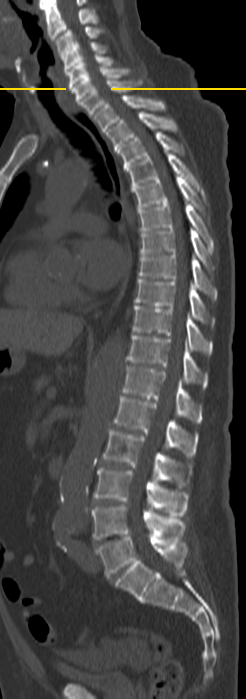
Sagittal CT along the spine; the yellow line, broken over the vertebra, marks the level of the next picture.
The line runs through the body of C6.
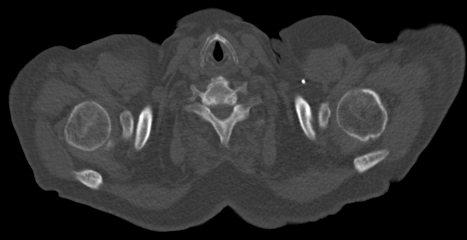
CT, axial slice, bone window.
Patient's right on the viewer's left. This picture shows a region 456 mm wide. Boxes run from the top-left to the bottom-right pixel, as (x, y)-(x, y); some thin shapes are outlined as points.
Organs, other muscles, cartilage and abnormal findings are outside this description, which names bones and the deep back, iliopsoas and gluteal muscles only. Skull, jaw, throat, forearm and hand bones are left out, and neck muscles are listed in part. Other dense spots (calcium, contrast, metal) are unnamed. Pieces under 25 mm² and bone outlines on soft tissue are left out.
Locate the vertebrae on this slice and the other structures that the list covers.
[{"structure": "C6 vertebra", "location": "(189, 77)-(246, 104)"}, {"structure": "part of C7", "location": "outline (235, 95) (235, 105) (252, 97) (260, 98) (260, 102) (248, 109) (246, 117) (234, 123) (226, 143) (228, 147) (224, 147) (211, 122) (184, 108) (193, 103) (202, 105) (205, 100) (211, 103) (205, 105) (211, 113) (223, 120) (233, 111) (235, 105) (227, 102)"}, {"structure": "left clavicle", "location": "(295, 94)-(317, 140)"}, {"structure": "right clavicle", "location": "(132, 105)-(151, 150)"}, {"structure": "left humerus", "location": "(336, 88)-(387, 141)"}, {"structure": "right humerus", "location": "(64, 101)-(111, 151)"}, {"structure": "left scapula", "location": "(354, 149)-(387, 173) and (316, 103)-(330, 141)"}, {"structure": "right scapula", "location": "outline (126, 111) (131, 114) (135, 129) (132, 147) (118, 142) (110, 150) (99, 151) (110, 136) (115, 139) (121, 136) (123, 128) (120, 117) and (72, 169)-(102, 189)"}, {"structure": "left deep back muscles (part)", "location": "(232, 125)-(257, 164)"}, {"structure": "right deep back muscles (part)", "location": "(186, 123)-(215, 164)"}]